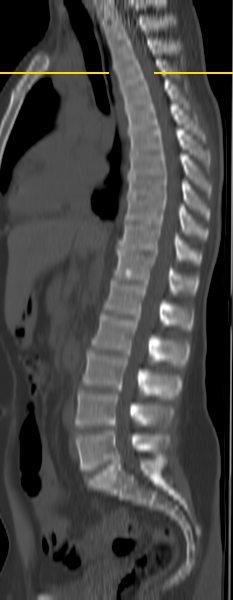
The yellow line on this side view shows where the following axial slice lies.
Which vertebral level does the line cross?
The line runs through the body of T4.
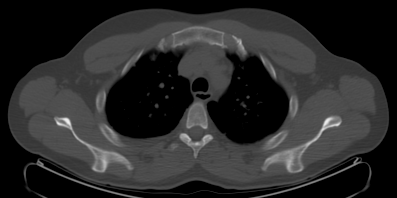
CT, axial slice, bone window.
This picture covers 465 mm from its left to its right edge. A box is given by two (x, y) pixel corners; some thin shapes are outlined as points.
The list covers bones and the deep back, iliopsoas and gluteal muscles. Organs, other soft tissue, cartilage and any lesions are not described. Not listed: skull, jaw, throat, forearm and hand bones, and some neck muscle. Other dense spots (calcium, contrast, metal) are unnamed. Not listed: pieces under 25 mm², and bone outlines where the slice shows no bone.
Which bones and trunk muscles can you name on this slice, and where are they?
On this slice:
- T4 vertebra: (186, 103)-(207, 128) and outline (180, 136) (190, 139) (194, 143) (200, 142) (209, 136) (212, 138) (199, 149) (195, 157) (193, 149) (183, 142)
- Part of T5: (181, 134)-(189, 138) and (202, 135)-(209, 139)
- Left 2nd rib: (260, 55)-(275, 78)
- Left 3rd rib: (289, 96)-(297, 117)
- Left 4th rib: (263, 131)-(286, 149)
- Right 2nd rib: (122, 51)-(141, 74)
- Right 3rd rib: (96, 91)-(104, 111)
- Right 4th rib: (100, 124)-(122, 146)
- Sternum: (171, 25)-(224, 45)
- Left scapula: outline (331, 115) (338, 116) (341, 122) (338, 126) (324, 130) (304, 151) (301, 157) (302, 169) (290, 172) (280, 163) (272, 163) (263, 168) (265, 160) (273, 154) (310, 140) (319, 131) (324, 119)
- Right scapula: outline (57, 116) (67, 117) (82, 140) (120, 154) (130, 163) (131, 168) (120, 162) (111, 162) (103, 171) (95, 170) (92, 152) (68, 128) (56, 123) (54, 118)
- Left deep back muscles: (200, 144)-(227, 166)
- Right deep back muscles: (160, 145)-(191, 167)